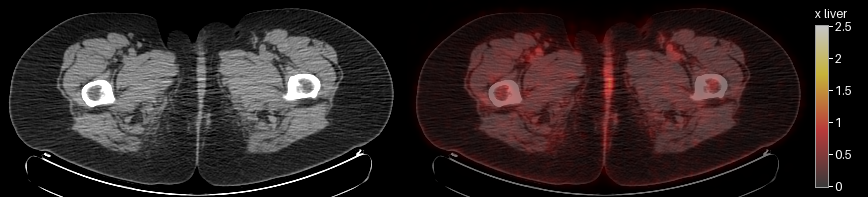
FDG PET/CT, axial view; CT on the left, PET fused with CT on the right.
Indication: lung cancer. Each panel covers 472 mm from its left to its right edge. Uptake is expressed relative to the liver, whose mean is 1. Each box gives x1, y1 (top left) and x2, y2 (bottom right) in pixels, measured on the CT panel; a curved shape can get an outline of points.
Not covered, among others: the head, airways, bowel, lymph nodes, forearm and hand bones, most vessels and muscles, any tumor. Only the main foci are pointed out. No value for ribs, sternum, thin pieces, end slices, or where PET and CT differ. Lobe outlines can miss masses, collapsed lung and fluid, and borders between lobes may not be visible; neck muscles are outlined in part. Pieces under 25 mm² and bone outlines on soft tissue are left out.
Upper thighs.
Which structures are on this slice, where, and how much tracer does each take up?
[{"structure": "left gluteus maximus", "location": "x1=249 y1=105 x2=327 y2=152", "uptake": "about 0.2 x liver"}, {"structure": "right gluteus maximus", "location": "x1=75 y1=115 x2=139 y2=151", "uptake": "about 0.3 x liver"}, {"structure": "left femur", "location": "x1=283 y1=74 x2=320 y2=100", "uptake": "about 0.4 x liver"}, {"structure": "right femur", "location": "x1=81 y1=80 x2=115 y2=106", "uptake": "about 0.5 x liver"}]